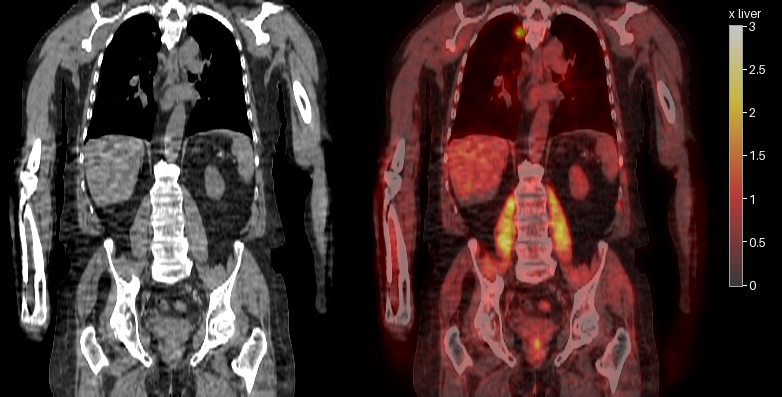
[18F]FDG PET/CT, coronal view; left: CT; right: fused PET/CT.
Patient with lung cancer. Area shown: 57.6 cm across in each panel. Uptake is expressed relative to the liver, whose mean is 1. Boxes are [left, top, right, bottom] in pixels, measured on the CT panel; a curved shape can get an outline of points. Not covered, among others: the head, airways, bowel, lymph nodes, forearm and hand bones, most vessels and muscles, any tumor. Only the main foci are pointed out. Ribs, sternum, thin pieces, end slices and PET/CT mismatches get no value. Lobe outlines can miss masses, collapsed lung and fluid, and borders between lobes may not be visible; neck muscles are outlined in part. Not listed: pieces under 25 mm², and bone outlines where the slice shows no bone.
The plane lies in the middle of the trunk.
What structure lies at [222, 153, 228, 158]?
Portal and splenic vein.
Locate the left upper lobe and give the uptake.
At [187, 16, 243, 99]; mean uptake 0.3 times the liver's.
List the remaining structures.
Right ilium, acetabulum and ischium: outline 105,241 112,241 111,255 115,271 124,281 131,281 134,278 134,287 136,288 134,312 137,319 137,337 143,352 148,353 150,356 150,365 143,365 136,355 132,355 123,341 119,340 111,324 110,319 113,315 118,294 113,272 110,271 104,246; mean uptake 0.6 times the liver's
Sacrum: [151, 266, 190, 283]; mean uptake 0.7 times the liver's
Right upper lobe: [102, 16, 160, 77]; mean uptake 0.3 times the liver's
Right scapula: outline 93,3 96,3 100,15 104,16 105,19 110,19 111,16 118,16 118,18 115,18 114,21 107,21 106,24 100,24 93,31 90,49 87,52 82,44 86,38 90,37 94,27 95,19 91,8
Right ribs: [125, 6, 151, 18] and [159, 19, 162, 27] and [106, 34, 112, 46] and [98, 53, 101, 65] and [94, 72, 97, 83] and [91, 91, 94, 102] and [87, 109, 90, 118] and [83, 128, 86, 140] and [80, 153, 82, 162] and [81, 181, 83, 190] and [91, 206, 92, 212]
Left ilium, acetabulum and ischium: outline 236,241 240,241 243,244 243,249 240,265 229,294 229,308 234,318 230,324 224,324 221,328 222,331 226,331 227,340 224,343 217,343 216,346 210,346 196,365 190,365 192,353 199,352 206,337 206,319 209,312 211,294 228,280 236,268; mean uptake 0.5 times the liver's
Left lower lobe: [186, 84, 251, 137]; mean uptake 0.4 times the liver's
Left humerus: [293, 81, 311, 124]; mean uptake 0.3 times the liver's
Left iliopsoas: [202, 259, 235, 290]; mean uptake 0.9 times the liver's
Right lower lobe: [86, 75, 156, 140] and [139, 69, 148, 77]; mean uptake 0.3 times the liver's
Left adrenal gland: [192, 147, 196, 152]
Right humerus: [22, 138, 40, 187]; mean uptake 0.2 times the liver's
Aorta: [165, 100, 185, 158] and [179, 41, 198, 71]; mean uptake 0.7 times the liver's
Left ribs: outline 195,6 204,6 205,9 213,9 214,13 219,13 220,16 226,19 232,30 229,30 228,27 225,27 221,21 213,18 212,15 206,15 205,12 192,12 and [184, 22, 186, 27] and [236, 41, 240, 49] and [241, 56, 244, 68] and [243, 75, 246, 87] and [245, 94, 249, 102] and [247, 109, 251, 121] and [252, 131, 256, 143] and [255, 156, 258, 165] and [255, 188, 257, 196]
Pulmonary artery: [189, 59, 201, 74]
Right deep back muscles: [152, 0, 165, 5]
Right middle lobe: [101, 75, 129, 87]
Left scapula: outline 263,3 270,3 271,6 280,6 280,8 279,12 271,12 263,22 262,27 265,33 268,34 268,43 256,43 252,28 248,24 244,24 244,22 251,22 252,19 259,16; mean uptake 0.5 times the liver's
Left gluteus medius: [239, 250, 268, 324]; mean uptake 0.6 times the liver's
Spleen: [220, 128, 254, 180]; mean uptake 0.7 times the liver's
Right gluteus medius: [77, 247, 104, 327]; mean uptake 0.6 times the liver's
Right gluteus minimus: [99, 278, 116, 324]; mean uptake 0.6 times the liver's
Left kidney: [205, 166, 224, 199]; mean uptake 0.9 times the liver's
Left deep back muscles: [181, 0, 189, 2]
Left gluteus minimus: [230, 281, 247, 324]; mean uptake 0.3 times the liver's
Vertebrae (parts of 9 levels): [162, 0, 185, 8] and [150, 3, 169, 15] and [177, 6, 192, 18] and [164, 22, 181, 40] and [165, 41, 175, 46] and [155, 163, 174, 171] and [151, 169, 180, 193] and [151, 197, 181, 218] and [152, 222, 186, 240] and [151, 241, 188, 265]; mean uptake 0.8 times the liver's
Left psoas: [184, 194, 206, 265]; mean uptake 1.6 times the liver's outside the focus
Right femur: [80, 328, 107, 377] and [112, 325, 115, 333]; mean uptake 0.2 times the liver's
Left femur: [233, 328, 266, 396] and [218, 319, 235, 340]; mean uptake 0.3 times the liver's
Right adrenal gland: [141, 147, 144, 168]
Right iliopsoas: [113, 197, 150, 280]; mean uptake 1.5 times the liver's outside the foci
Liver: [85, 134, 142, 208]; here 1.0 times the whole liver's mean
Focal uptake in the right psoas, at [143, 200, 149, 212]: peak uptake 2.5 times the liver's mean. Focal uptake in the right psoas, at [135, 225, 146, 249]: peak uptake 2.4 times the liver's mean. A focus of increased uptake lies in the right lung field, in or next to the right upper lobe, at [151, 25, 161, 37]; peak uptake 2.3 times the liver's mean. Focal uptake in the left psoas, at [192, 222, 199, 237]: peak uptake 2.3 times the liver's mean.